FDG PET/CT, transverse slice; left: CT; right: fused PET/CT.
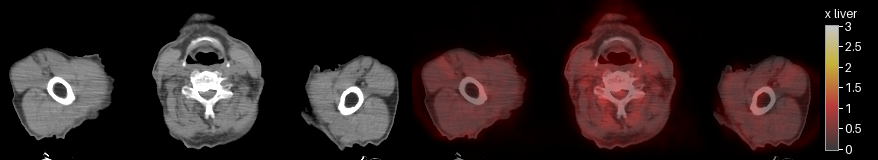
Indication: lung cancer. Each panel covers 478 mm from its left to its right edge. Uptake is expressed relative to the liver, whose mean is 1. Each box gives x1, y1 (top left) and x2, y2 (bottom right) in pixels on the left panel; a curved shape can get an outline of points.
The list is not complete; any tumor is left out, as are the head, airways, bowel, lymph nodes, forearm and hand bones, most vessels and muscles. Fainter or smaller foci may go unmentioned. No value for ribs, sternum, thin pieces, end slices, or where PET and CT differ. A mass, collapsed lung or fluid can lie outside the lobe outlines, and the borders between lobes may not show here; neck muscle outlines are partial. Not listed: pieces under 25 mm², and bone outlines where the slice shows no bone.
Middle of the neck.
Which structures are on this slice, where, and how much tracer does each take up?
Left deep back muscles (part) at x1=217 y1=106 x2=229 y2=121. The left humerus is at x1=339 y1=86 x2=363 y2=114, mean uptake 0.4 times the liver's. The right humerus is at x1=47 y1=77 x2=73 y2=104, mean uptake 0.3 times the liver's. The cervical vertebrae (parts of two levels) are at x1=196 y1=71 x2=214 y2=79 and x1=182 y1=74 x2=231 y2=117.